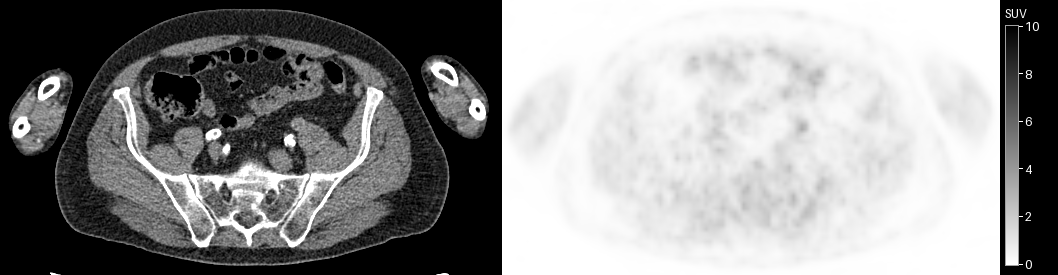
PET/CT with FDG, axial view; left: CT; right: PET, darker meaning more uptake.
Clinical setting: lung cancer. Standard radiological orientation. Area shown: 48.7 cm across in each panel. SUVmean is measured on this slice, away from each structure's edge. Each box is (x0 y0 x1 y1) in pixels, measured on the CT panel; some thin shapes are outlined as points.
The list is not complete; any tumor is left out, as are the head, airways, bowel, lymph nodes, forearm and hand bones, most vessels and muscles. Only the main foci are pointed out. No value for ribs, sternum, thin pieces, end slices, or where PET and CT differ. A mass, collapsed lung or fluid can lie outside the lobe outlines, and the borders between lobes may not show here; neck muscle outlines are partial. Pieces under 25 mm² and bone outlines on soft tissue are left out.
Pelvis.
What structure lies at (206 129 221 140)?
Right iliac artery.
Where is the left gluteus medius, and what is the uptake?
Outline 388,112 398,116 407,138 407,171 401,183 330,217 320,217 332,195 379,154 385,143 383,116; mean SUV 0.9.
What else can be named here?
Left gluteus minimus: (368 113 384 160)
Right iliopsoas muscle: (137 113 202 172); mean SUV 0.8
Left iliac bone: outline 368,87 381,90 382,95 371,116 367,154 333,187 321,208 314,213 301,242 289,246 280,230 302,198 309,180 306,178 311,173 336,172 347,166 359,152; mean SUV 1.6
Right gluteus maximus: (108 201 187 246); mean SUV 0.8
Sacrum: (192 162 305 245); mean SUV 1.6
Left paraspinal muscles: (255 230 279 246); mean SUV 0.7
Left iliac artery: (285 135 294 146)
Right iliac vein: (208 142 221 158)
Right paraspinal muscles: (215 227 242 246); mean SUV 0.7
Right gluteus minimus: outline 114,106 117,106 122,116 128,151 139,166 132,165 120,154 112,138 109,119; mean SUV 0.9
Right gluteus medius: outline 100,116 107,118 108,138 122,160 162,192 173,206 174,215 158,214 131,198 101,188 92,180 88,141 89,133; mean SUV 1.0
Left iliac vein: (269 150 293 169); mean SUV 1.5
Right iliac bone: outline 121,87 128,87 136,118 137,145 142,154 158,169 171,175 185,173 188,178 190,176 188,181 194,195 213,221 213,235 207,246 198,246 192,240 185,218 175,208 160,179 129,149 125,110 114,97 115,90; mean SUV 1.4
Left iliopsoas muscle: (297 98 365 171); mean SUV 0.8
Left gluteus maximus: (309 204 387 246); mean SUV 0.6